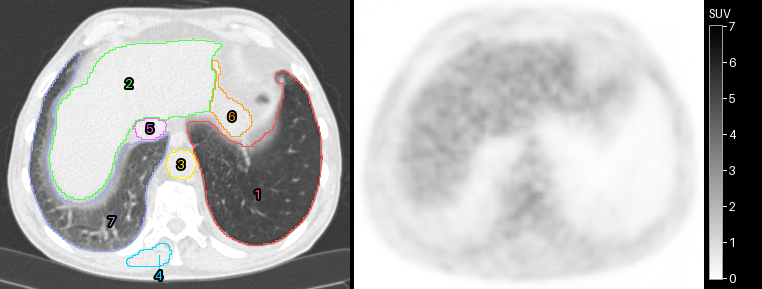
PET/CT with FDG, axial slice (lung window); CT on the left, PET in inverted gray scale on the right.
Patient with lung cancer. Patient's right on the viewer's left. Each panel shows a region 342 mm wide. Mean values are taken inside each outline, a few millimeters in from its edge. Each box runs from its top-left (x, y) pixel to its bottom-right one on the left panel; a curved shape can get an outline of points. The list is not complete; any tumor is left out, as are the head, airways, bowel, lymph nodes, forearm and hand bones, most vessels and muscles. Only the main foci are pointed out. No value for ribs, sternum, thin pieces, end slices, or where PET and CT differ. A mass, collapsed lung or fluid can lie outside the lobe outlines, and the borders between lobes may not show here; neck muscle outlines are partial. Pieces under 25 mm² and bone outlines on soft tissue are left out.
Lower chest and upper abdomen.
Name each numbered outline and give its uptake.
1: lower lobe of the left lung, mean SUV 0.3
2: liver, mean SUV 1.9
3: aorta, mean SUV 1.4
4: right paraspinal muscles, mean SUV 1.0
5: IVC, mean SUV 1.8
6: stomach with its contents, mean SUV 1.3
7: lower lobe of the right lung, mean SUV 0.6
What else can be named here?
Left paraspinal muscles: (183, 243) to (231, 268); mean SUV 0.9
Vertebrae (parts of two levels): (146, 181) to (206, 246) and (170, 249) to (180, 263); mean SUV 2.0
Right ribs: (39, 72) to (55, 94) and (26, 120) to (34, 140) and (22, 167) to (29, 191) and (118, 219) to (152, 254) and (44, 226) to (71, 249)
Left ribs: (298, 69) to (311, 89) and (318, 117) to (326, 137) and (321, 163) to (328, 185) and (281, 221) to (306, 248) and (211, 239) to (245, 257)